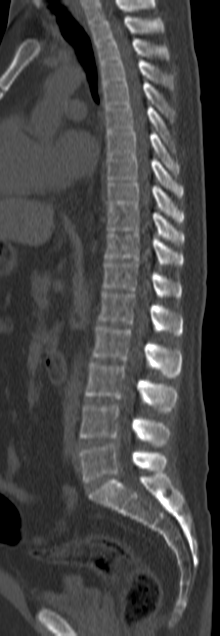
CT, side view through the middle of the spine, bone window.
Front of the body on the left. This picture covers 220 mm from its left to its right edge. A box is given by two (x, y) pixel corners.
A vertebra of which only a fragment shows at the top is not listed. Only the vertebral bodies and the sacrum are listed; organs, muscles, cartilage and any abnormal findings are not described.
The vertebral bodies shown are:
- T1: (86, 4)-(103, 20)
- T2: (92, 23)-(110, 41)
- T3: (98, 44)-(117, 61)
- T4: (101, 63)-(124, 82)
- T5: (104, 84)-(128, 104)
- T6: (106, 108)-(131, 129)
- T7: (109, 132)-(134, 155)
- T8: (107, 159)-(136, 179)
- T9: (109, 183)-(137, 203)
- T10: (109, 207)-(138, 230)
- T11: (107, 234)-(139, 257)
- T12: (104, 264)-(137, 287)
- L1: (101, 294)-(134, 321)
- L2: (95, 327)-(128, 356)
- L3: (87, 364)-(124, 396)
- L4: (81, 405)-(117, 437)
- L5: (81, 445)-(116, 480)
- Sacrum and coccyx: (89, 474)-(197, 626)